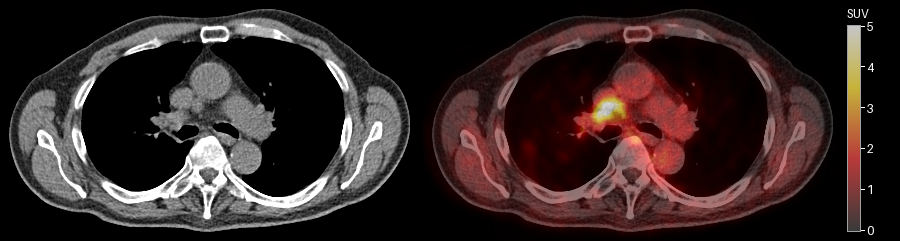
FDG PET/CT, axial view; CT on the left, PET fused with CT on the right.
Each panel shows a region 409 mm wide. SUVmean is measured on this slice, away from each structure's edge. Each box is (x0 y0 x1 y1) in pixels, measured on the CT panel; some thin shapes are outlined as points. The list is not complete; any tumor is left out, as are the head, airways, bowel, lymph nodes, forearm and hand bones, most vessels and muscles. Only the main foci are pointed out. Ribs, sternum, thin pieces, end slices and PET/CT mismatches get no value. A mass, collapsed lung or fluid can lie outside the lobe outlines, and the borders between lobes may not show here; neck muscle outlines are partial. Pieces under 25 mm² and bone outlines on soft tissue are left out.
The slice passes through the chest.
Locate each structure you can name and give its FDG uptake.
Lower lobe of the left lung (243 142 325 195): mean SUV 0.3. The lower lobe of the right lung is at (113 142 192 190), mean SUV 0.3. Upper lobe of the left lung (212 37 343 166): mean SUV 0.2. Upper lobe of the right lung (83 42 200 180): mean SUV 0.3. Aorta (192 62 229 98) and (230 141 262 173): mean SUV 1.4. Pulmonary artery, (224 96 269 138), mean SUV 1.4. Left paraspinal muscles (213 191 248 213): mean SUV 0.5. Right paraspinal muscles (167 191 200 213): mean SUV 0.4. Left scapula: outline 376,122 381,124 380,137 366,146 359,170 350,182 342,187 342,184 354,173 363,146. Right scapula outline 41,130 51,137 64,175 81,188 84,196 81,196 63,177 55,154 39,144 37,134: mean SUV 0.8. Sternum at (200 26 229 42). Vertebrae (parts of two levels) at (192 136 226 169) and outline 195,167 200,167 197,172 203,181 192,181 191,186 185,192 177,197 172,197 173,188 188,178 and (213 171 225 183) and (198 185 220 218) and (230 187 242 197). Right ribs at (124 41 159 55) and (75 79 92 109) and (73 130 85 163) and outline 186,158 191,164 190,171 165,197 127,203 103,186 103,182 108,182 127,191 152,190 178,173. The left ribs are at (273 31 289 41) and (327 61 348 90) and (340 117 351 155) and outline 228,166 236,177 270,198 293,196 326,178 313,197 303,203 273,206 248,200 227,176.
A focus of increased uptake lies in the chest, right of the midline, at (170 98 199 121); peak above the display maximum of SUV 5.